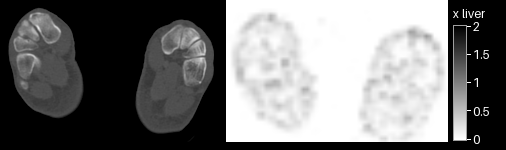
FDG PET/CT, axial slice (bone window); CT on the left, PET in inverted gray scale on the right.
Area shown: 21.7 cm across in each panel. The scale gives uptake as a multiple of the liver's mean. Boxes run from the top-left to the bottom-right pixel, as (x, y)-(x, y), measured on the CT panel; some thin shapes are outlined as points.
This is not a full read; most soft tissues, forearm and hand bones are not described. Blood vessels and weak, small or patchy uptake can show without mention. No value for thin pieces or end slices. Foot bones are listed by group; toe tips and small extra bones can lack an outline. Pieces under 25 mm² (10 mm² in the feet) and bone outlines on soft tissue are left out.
The slice passes through the ankles or feet.
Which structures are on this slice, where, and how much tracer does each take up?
Right metatarsal bones at (20, 76)-(26, 87). The left tarsal bones are at (161, 24)-(206, 85), mean uptake 0.2 times the liver's. Right tarsal bones, (14, 12)-(60, 78), mean uptake 0.2 times the liver's.